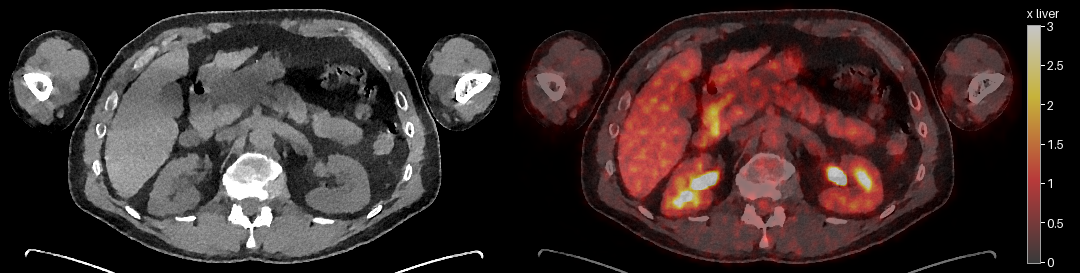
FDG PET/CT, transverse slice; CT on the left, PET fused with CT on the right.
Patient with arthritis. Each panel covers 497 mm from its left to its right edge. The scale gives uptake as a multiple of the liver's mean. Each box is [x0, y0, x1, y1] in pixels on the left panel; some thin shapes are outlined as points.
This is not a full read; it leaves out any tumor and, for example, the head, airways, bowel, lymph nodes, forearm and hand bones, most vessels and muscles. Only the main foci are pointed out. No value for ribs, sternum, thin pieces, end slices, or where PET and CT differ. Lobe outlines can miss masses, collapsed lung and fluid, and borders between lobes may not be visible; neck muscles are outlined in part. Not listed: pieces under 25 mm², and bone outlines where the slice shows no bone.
Abdomen.
Anatomy and uptake:
Gallbladder: [157, 81, 182, 116]; about 0.8 x liver
Left kidney: [307, 154, 369, 213]; about 1.4 x liver
Right kidney: [148, 154, 199, 216]; about 1.6 x liver
Liver: [105, 48, 187, 196] and [198, 48, 253, 79]; here 1.0 times the whole liver's mean
Pancreas: [209, 88, 263, 128] and [272, 85, 302, 113]; about 0.8 x liver
Stomach with its contents: [205, 58, 282, 102]; about 0.7 x liver
Aorta: [249, 128, 270, 147]; about 0.8 x liver
IVC: [215, 129, 230, 139]
Left paraspinal muscles: [260, 216, 338, 252]; about 0.2 x liver
Right paraspinal muscles: [166, 216, 244, 249]; about 0.3 x liver
Left psoas muscle: [282, 190, 287, 200]
Left humerus: [455, 71, 491, 104]; about 0.2 x liver
Right humerus: [23, 71, 51, 100]; about 0.2 x liver
Vertebrae (parts of two levels): [225, 154, 280, 222] and [261, 206, 273, 223] and [234, 214, 247, 225] and [257, 215, 268, 225] and [248, 240, 253, 246]; about 0.6 x liver
Right ribs: [105, 93, 116, 108] and [96, 124, 105, 137] and [93, 161, 99, 174] and [126, 207, 139, 218] and [176, 216, 195, 220]
Left ribs: [396, 92, 407, 109] and [405, 122, 413, 135] and [404, 164, 410, 178] and [367, 206, 381, 217] and [313, 218, 333, 223]
Increased uptake in or close to the left kidney lies at [315, 167, 333, 185] and [342, 169, 358, 189]; brightest of these: peak above the display maximum of 3 x liver. Increased uptake in or close to the right kidney lies at [159, 171, 204, 207]; peak above the display maximum of 3 x liver.
Further areas of uptake in the abdomen or pelvis: [199, 120, 204, 134] and [197, 108, 203, 115]; brightest of these: up to 2.5 x liver.